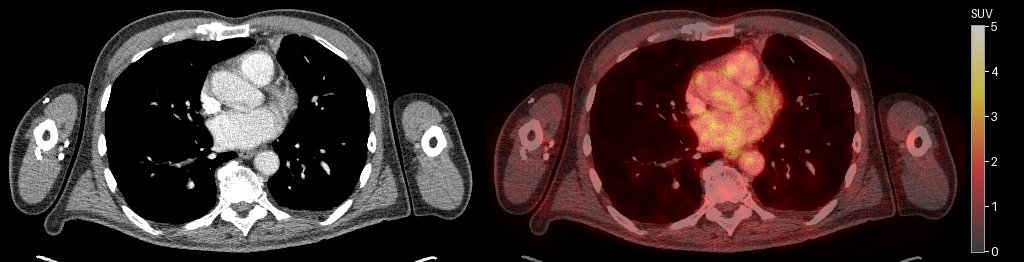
FDG PET/CT, axial view; CT on the left, PET fused with CT on the right.
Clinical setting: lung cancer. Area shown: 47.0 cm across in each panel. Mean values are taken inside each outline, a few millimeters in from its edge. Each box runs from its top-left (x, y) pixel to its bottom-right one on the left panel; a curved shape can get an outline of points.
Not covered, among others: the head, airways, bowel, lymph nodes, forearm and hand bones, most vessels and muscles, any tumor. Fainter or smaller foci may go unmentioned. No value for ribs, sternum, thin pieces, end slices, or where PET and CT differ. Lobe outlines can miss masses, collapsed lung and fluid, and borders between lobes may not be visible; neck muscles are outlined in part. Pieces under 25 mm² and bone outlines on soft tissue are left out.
Thoracic level.
On this slice:
Lower lobe of the left lung: (269, 117) to (368, 209); mean SUV 0.6
Lower lobe of the right lung: (105, 126) to (237, 223); mean SUV 0.5
Middle lobe of the right lung: (105, 60) to (204, 131); mean SUV 0.4
Upper lobe of the left lung: (276, 35) to (368, 130); mean SUV 0.5
Upper lobe of the right lung: (141, 38) to (254, 74); mean SUV 0.5
Heart muscle: (279, 92) to (289, 103)
Left atrium: (212, 106) to (281, 146); mean SUV 2.3
Right atrium: (198, 81) to (215, 110)
Aorta: (212, 71) to (254, 102) and (255, 151) to (278, 174); mean SUV 2.1
Right ventricular outflow tract where it becomes the main pulmonary artery: (239, 52) to (272, 82)
Left paraspinal muscles: (252, 221) to (295, 240); mean SUV 1.0
Right paraspinal muscles: (199, 223) to (240, 242); mean SUV 0.9
Left humerus: (422, 126) to (445, 156); mean SUV 0.8
Right humerus: (34, 119) to (57, 155); mean SUV 0.8
Sternum: (216, 24) to (248, 39)
Vertebrae (parts of two levels): (218, 161) to (261, 203) and (250, 206) to (264, 214) and (224, 208) to (234, 214) and outline (262, 212) (264, 212) (264, 216) (258, 217) (244, 234) (235, 223) (231, 220) (222, 219) (221, 216) (223, 214) (243, 220) (250, 215) (257, 215); mean SUV 1.1
Right ribs: (133, 49) to (149, 60) and (101, 86) to (111, 110) and (99, 135) to (106, 154) and (105, 169) to (115, 191) and outline (220, 199) (225, 202) (225, 208) (208, 224) (187, 227) (187, 224) (212, 212) (219, 204) and (122, 206) to (160, 234)
Left ribs: (315, 37) to (346, 57) and (366, 89) to (374, 111) and (367, 132) to (375, 151) and (361, 164) to (371, 187) and (259, 194) to (290, 218) and (321, 200) to (351, 223)